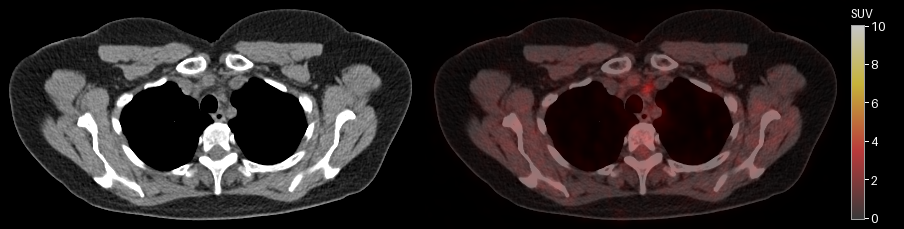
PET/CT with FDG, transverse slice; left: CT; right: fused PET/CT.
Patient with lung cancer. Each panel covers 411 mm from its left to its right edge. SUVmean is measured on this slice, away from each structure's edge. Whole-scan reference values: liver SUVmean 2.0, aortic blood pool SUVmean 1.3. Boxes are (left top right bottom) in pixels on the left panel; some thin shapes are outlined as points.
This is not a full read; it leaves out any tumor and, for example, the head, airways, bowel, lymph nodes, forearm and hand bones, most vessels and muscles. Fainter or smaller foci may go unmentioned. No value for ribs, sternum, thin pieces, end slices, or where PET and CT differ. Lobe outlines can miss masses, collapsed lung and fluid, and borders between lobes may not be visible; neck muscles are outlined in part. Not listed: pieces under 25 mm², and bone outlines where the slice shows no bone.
The slice passes through the chest.
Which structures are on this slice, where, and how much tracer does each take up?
Left upper lobe, (229 79 305 163), SUVmean about 0.4, well below the liver. The right upper lobe is at (121 82 211 169), SUVmean about 0.4, well below the liver. The left deep back muscles are at (223 167 248 187), SUVmean about 0.9. The right deep back muscles are at (184 167 212 189), SUVmean about 0.7. The left clavicle is at (227 55 252 70), SUVmean about 0.9. Right clavicle, (176 57 204 73), SUVmean about 0.7. Left scapula at outline 344,109 350,110 354,117 340,128 338,144 329,160 338,170 326,177 321,170 313,169 332,145 335,119 and (290 175 301 190). Right scapula at outline 86,112 96,123 99,151 118,177 140,187 141,195 118,181 104,186 95,179 105,172 105,168 93,150 91,134 78,125 79,116. The vertebrae (parts of three levels) are at (204 123 229 132) and (203 131 229 150) and outline 230,154 236,156 220,174 220,192 215,193 215,177 212,170 201,163 200,157 205,156 217,162 and (240 167 249 175) and (187 170 194 175), SUVmean about 1.7. Right ribs: (144 79 165 89) and (118 94 131 107) and (113 119 120 133) and (123 147 145 167) and (167 165 188 173). Left ribs: (266 79 286 90) and (300 97 311 112) and (304 123 313 139) and outline 298,153 303,153 296,163 283,169 257,169 251,172 243,163 244,160 257,165 276,165.
Focal uptake in the chest, near the midline, at (219 85 226 92): peak SUV 3.4 in this picture.